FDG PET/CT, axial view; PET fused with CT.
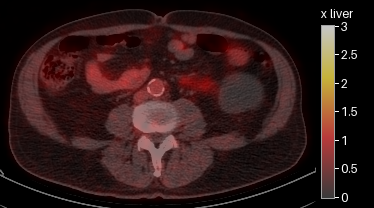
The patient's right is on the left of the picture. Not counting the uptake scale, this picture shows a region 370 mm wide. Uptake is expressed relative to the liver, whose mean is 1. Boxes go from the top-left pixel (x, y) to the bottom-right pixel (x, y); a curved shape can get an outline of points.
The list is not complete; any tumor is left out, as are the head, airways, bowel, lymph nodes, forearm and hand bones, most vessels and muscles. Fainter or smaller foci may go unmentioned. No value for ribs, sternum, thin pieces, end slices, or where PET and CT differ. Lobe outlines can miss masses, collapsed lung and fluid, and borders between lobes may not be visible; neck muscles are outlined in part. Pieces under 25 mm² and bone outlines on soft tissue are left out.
Abdominal level.
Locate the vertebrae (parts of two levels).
At (167, 136) to (177, 147) and (137, 137) to (144, 148) and outline (144, 140) (148, 140) (156, 149) (165, 140) (172, 145) (160, 157) (158, 175) (154, 174) (151, 153) (141, 146).
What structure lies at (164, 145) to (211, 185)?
Left deep back muscles, mean uptake 0.3 times the liver's.
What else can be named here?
Right psoas: (107, 105) to (130, 135); mean uptake 0.3 times the liver's
Right deep back muscles: (102, 148) to (150, 184); mean uptake 0.2 times the liver's
Aorta: (147, 79) to (163, 96); mean uptake 0.8 times the liver's
Inferior vena cava: (134, 89) to (148, 101)
Left psoas: (177, 100) to (203, 135); mean uptake 0.2 times the liver's